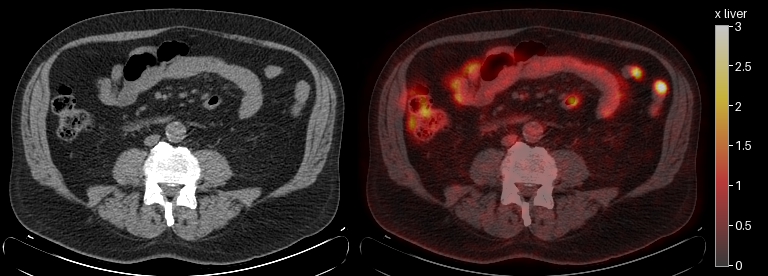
FDG PET/CT, axial slice; CT on the left, PET fused with CT on the right.
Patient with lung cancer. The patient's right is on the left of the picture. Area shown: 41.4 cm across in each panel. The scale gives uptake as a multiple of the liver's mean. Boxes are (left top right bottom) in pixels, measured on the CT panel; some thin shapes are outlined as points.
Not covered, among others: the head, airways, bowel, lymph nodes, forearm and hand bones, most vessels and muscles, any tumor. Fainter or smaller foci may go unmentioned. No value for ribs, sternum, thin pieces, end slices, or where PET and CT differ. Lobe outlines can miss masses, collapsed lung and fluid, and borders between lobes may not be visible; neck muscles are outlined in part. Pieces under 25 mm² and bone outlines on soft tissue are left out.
Abdomen.
| Structure | Location | Uptake |
|---|---|---|
| aorta | (165 121 186 142) | mean uptake 0.7 times the liver's |
| inferior vena cava | (144 134 159 146) | - |
| left deep back muscles | (176 197 234 238) | mean uptake 0.3 times the liver's |
| right deep back muscles | (101 197 162 235) | mean uptake 0.2 times the liver's |
| left psoas | (198 150 228 185) | mean uptake 0.3 times the liver's |
| right psoas | (115 149 144 183) | mean uptake 0.3 times the liver's |
| vertebrae (parts of two levels) | (144 147 199 207) and outline 156,193 161,196 165,203 171,204 173,222 170,225 168,225 165,217 165,207 161,203 150,202 151,197 and (178 194 189 206) | - |
There is increased uptake outside the named organs at (299 82 308 91) and (276 69 283 76) (brightest of these: peak over 3 x liver, where the scale ends).